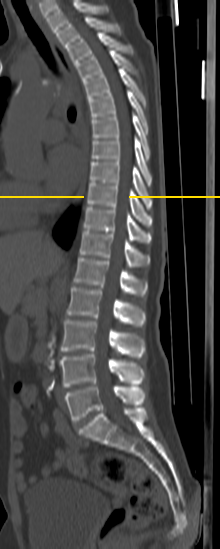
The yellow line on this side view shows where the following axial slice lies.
The slice is at T10.
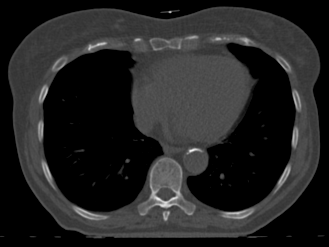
Axial CT, bone window.
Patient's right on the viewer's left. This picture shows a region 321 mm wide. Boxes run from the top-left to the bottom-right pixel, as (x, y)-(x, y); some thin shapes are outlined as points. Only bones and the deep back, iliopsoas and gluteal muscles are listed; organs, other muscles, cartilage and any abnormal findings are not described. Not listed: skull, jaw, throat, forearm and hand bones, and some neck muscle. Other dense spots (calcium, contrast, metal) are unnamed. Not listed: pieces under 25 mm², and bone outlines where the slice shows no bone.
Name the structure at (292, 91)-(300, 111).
Left 7th rib.
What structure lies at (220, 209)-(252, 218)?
Left 10th rib.
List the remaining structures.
Left deep back muscles: (170, 209)-(214, 225)
Right 10th rib: (73, 206)-(109, 219)
Sternum: (149, 38)-(183, 50)
Left 5th rib: (241, 37)-(255, 45)
Part of T9: (163, 211)-(169, 219)
Right 6th rib: (52, 57)-(66, 71)
Left 8th rib: (292, 128)-(297, 148)
Left 6th rib: (276, 57)-(291, 73)
Right 7th rib: (39, 85)-(48, 102)
Right 5th rib: (84, 44)-(95, 51)
Left 9th rib: (273, 165)-(289, 193)
Right 8th rib: (38, 121)-(43, 140)
Right deep back muscles: (121, 209)-(160, 225)
Right 9th rib: (42, 161)-(55, 190)
T10 vertebra: (138, 158)-(194, 214)